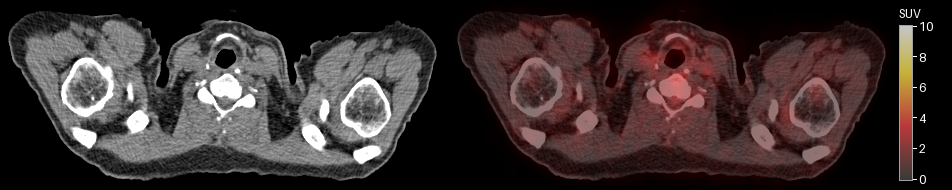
FDG PET/CT, transverse slice; CT on the left, PET fused with CT on the right.
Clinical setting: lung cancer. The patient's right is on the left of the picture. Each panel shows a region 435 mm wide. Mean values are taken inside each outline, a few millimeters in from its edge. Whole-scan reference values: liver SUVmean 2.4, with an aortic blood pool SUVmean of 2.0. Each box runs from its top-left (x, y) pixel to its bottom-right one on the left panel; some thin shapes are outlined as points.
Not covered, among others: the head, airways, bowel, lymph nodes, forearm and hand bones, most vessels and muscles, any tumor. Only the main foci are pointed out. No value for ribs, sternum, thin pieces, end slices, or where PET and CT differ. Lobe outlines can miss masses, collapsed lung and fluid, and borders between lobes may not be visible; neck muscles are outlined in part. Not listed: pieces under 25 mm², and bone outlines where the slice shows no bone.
The slice passes through the middle of the neck.
The left paraspinal muscles (part) are at (231, 117) to (247, 136). The right paraspinal muscles (part) are at (198, 121) to (204, 128). Left clavicle, (302, 121) to (325, 149), mean SUV 1.0. Right clavicle, (126, 110) to (148, 132), mean SUV 1.1. Left humerus, (340, 77) to (390, 137), mean SUV 0.8. Right humerus (62, 57) to (114, 116): mean SUV 0.8. Left scapula (354, 144) to (379, 163) and (319, 100) to (328, 121): mean SUV 0.8. Right scapula, (72, 127) to (95, 147) and (128, 84) to (132, 98), mean SUV 1.1. Cervical vertebrae (parts of two levels) (211, 73) to (240, 97) and (196, 80) to (206, 85) and (211, 86) to (217, 94) and (199, 87) to (227, 114) and (233, 90) to (240, 97) and (199, 93) to (210, 102) and (231, 95) to (253, 109): mean SUV 2.8.